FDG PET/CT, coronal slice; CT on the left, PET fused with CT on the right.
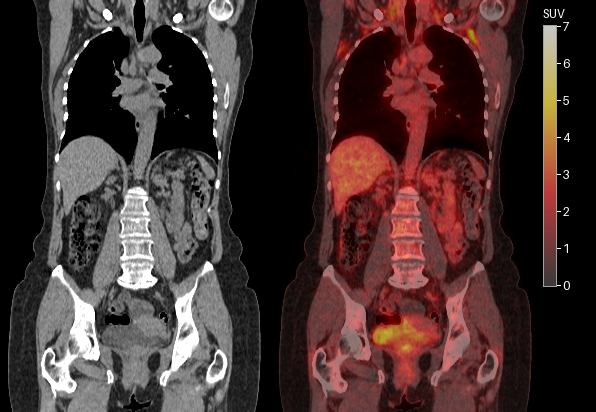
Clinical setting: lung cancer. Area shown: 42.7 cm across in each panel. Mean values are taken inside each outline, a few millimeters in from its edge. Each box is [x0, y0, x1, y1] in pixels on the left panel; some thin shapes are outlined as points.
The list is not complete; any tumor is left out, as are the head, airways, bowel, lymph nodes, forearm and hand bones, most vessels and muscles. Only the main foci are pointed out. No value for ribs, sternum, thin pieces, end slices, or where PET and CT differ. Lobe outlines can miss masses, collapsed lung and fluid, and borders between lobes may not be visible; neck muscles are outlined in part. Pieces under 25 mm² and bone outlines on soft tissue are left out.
The plane lies in the middle of the trunk.
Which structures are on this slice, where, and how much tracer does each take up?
The left adrenal gland is at [151, 167, 159, 177]. Right adrenal gland: [113, 163, 118, 169]. Urinary bladder, [136, 335, 156, 342], peak SUV 3.9 in this picture. Left kidney, [165, 182, 183, 231] and [153, 174, 166, 186], SUVmean 2.4. Right kidney at [106, 176, 115, 184]. Liver, [59, 137, 117, 212], SUVmean 2.9. The left lower lobe is at [151, 96, 217, 162], SUVmean 0.6. The right lower lobe is at [60, 101, 136, 162], SUVmean 0.6. Right middle lobe, [66, 90, 117, 106], SUVmean 0.5. Left upper lobe, [152, 26, 212, 100], SUVmean 0.5. Right upper lobe, [68, 28, 127, 96], SUVmean 0.5. Pancreas at [169, 172, 184, 179]. Spleen outline 193,154 203,157 211,167 214,174 212,179 207,179 199,161 and [167, 152, 172, 156]: SUVmean 1.5. The left thyroid lobe is at [144, 0, 150, 18]. The right thyroid lobe is at [128, 2, 132, 16]. Left atrium [124, 94, 148, 113]: SUVmean 2.1. The aorta is at [133, 110, 156, 173] and [139, 49, 161, 63], SUVmean 2.0. The pulmonary artery is at [116, 79, 141, 93] and [150, 69, 169, 83], SUVmean 1.8. Left gluteus medius [195, 272, 228, 347]: SUVmean 0.9. Right gluteus medius [38, 277, 65, 349]: SUVmean 0.9. Left gluteus minimus outline 193,311 206,331 207,344 204,344 198,332 193,317: SUVmean 1.0. Right gluteus minimus, outline 66,296 70,296 72,300 74,317 68,334 65,335 65,340 62,344 54,347 68,312, SUVmean 1.1. Left psoas, [148, 200, 173, 276], SUVmean 0.9. The left iliacus is at [176, 273, 194, 295], SUVmean 0.9. Right iliopsoas outline 113,215 117,217 118,227 119,256 117,271 112,275 109,284 100,294 98,301 95,304 90,304 79,297 71,286 68,275 80,288 93,286 94,268 101,252 101,247 104,244 107,227: SUVmean 1.0. Left ilium, acetabulum and ischium, outline 205,262 209,262 212,269 197,279 190,298 190,317 197,333 197,342 190,350 189,357 179,364 176,370 169,373 164,385 160,385 160,373 171,368 174,341 179,329 179,320 177,319 174,303 177,298 181,298 193,287 195,279 198,273 202,271, SUVmean 1.4. Right ilium and acetabulum, outline 59,264 65,280 68,281 76,295 84,302 89,303 93,309 93,329 98,346 97,359 87,359 85,354 91,349 89,343 83,336 73,336 71,334 75,317 75,302 69,288 61,282 56,274 52,274 52,270, SUVmean 1.3. The right inferior pubic (ischiopubic) ramus is at [107, 369, 112, 383]. The sacrum is at [120, 281, 153, 289]. The left clavicle is at [173, 13, 181, 21]. Right clavicle: [103, 9, 111, 20]. Left femur, [206, 350, 226, 383] and [187, 343, 197, 351], SUVmean 0.7. The right femur is at [41, 333, 90, 396], SUVmean 0.8. The left humerus is at [208, 0, 231, 20], SUVmean 0.6. Left scapula at [224, 86, 228, 106]. Vertebrae (parts of five levels), [128, 187, 145, 194] and [121, 197, 147, 214] and [119, 217, 149, 237] and [120, 240, 152, 259] and [119, 262, 154, 280], SUVmean 2.2. Right ribs at [101, 26, 110, 33] and [83, 39, 88, 48] and [74, 54, 78, 59] and [68, 69, 72, 74] and [64, 82, 67, 89] and [63, 97, 65, 104] and [64, 112, 67, 121] and [60, 131, 64, 139] and [55, 154, 58, 162] and [57, 182, 58, 190]. Left ribs: [172, 26, 181, 33] and [191, 37, 196, 42] and [203, 52, 206, 57] and [207, 66, 211, 70] and [212, 79, 215, 85] and [213, 96, 216, 102] and [212, 110, 216, 119] and [212, 129, 216, 136] and [218, 152, 220, 158] and [216, 180, 218, 188].
On PET there is increased uptake at [132, 346, 136, 347], in or next to the urinary bladder (peak SUV 4.6 in this picture).
Focal uptake in the chest, left of the midline, at [197, 30, 204, 42]: peak SUV 5.4 in this picture.
There is increased uptake at [103, 328, 121, 342] (peak SUV 5.3 in this picture).